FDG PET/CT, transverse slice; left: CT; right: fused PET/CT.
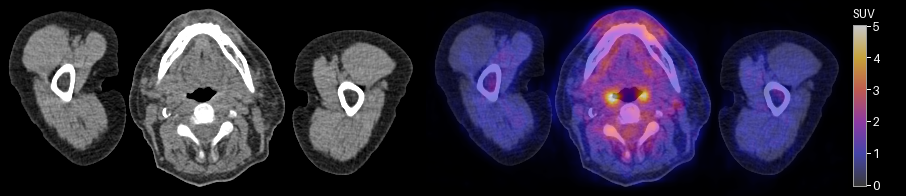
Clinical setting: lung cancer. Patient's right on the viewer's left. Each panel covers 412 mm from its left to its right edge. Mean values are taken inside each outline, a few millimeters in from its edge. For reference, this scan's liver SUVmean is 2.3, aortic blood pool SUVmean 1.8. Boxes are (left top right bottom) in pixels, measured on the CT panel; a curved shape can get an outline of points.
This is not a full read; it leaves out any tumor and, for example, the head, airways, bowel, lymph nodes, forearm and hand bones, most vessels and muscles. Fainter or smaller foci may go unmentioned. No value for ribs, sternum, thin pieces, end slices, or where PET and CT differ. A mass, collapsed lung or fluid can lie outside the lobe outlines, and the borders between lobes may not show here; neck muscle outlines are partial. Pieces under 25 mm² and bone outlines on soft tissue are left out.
Level of the upper cervical spine.
The left humerus is at (338 81 363 116), SUVmean about 1.2. Right humerus (52 63 74 101): SUVmean about 1.3. Cervical vertebrae (parts of two levels): (194 104 213 121) and (229 110 236 117) and (211 122 231 146) and (177 126 187 134) and (182 129 198 143).
Focal uptake at the level of the upper neck, right of the midline, in front of the spine, at (179 90 194 105): peak over SUV 5, where the scale ends. Focal uptake at the level of the upper neck, left of the midline, in front of the spine, at (211 89 222 101): peak SUV 4.8 in this picture.